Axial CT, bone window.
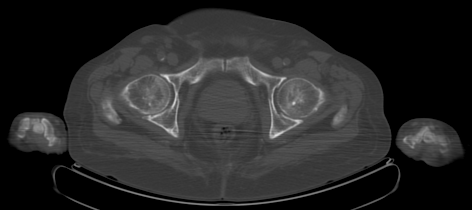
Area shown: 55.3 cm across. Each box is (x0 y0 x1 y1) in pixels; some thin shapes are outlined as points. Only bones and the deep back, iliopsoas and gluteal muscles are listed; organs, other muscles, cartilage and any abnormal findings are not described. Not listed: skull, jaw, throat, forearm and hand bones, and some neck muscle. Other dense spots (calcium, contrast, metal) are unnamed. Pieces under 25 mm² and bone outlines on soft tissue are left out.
Pelvic level.
Left hip bone: outline 235,57 247,57 258,70 284,77 281,85 273,91 273,103 279,112 281,109 298,116 302,122 270,139 271,119 265,89 261,85 251,84 239,72 226,69 226,61. Right hip bone: outline 200,58 221,60 222,66 207,72 197,82 184,85 180,90 176,115 178,136 174,137 144,116 147,112 170,106 173,102 173,86 160,74 181,72. Left femur at (278 77 326 119) and (333 107 344 124). The right femur is at (102 74 170 122). The left gluteus maximus is at outline 346,126 353,126 355,134 345,142 265,174 248,175 245,172 248,164 275,149. Right gluteus maximus at outline 98,124 173,149 200,165 204,173 201,176 189,175 163,162 135,155 106,142 96,133. The right gluteus medius is at (92 90 102 112). Left iliopsoas at (291 59 319 79). Right iliopsoas: (134 56 154 69).